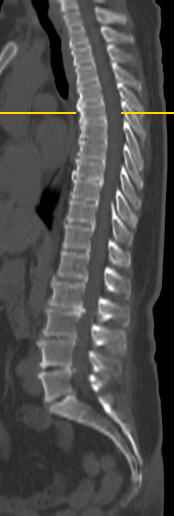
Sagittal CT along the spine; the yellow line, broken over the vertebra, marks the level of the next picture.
The slice is at T6.
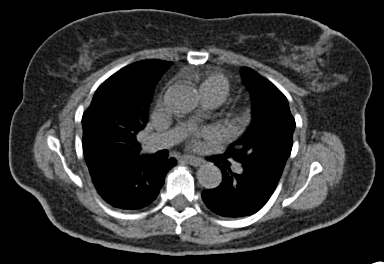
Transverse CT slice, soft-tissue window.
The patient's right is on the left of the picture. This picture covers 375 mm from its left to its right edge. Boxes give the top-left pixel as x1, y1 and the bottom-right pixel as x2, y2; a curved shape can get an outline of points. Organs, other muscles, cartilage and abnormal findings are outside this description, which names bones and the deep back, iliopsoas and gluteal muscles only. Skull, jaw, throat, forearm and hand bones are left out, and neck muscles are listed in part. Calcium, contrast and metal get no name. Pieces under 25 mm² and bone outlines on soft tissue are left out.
On this slice:
- Part of T5: x1=176 y1=226 x2=180 y2=233
- T6 vertebra: x1=167 y1=168 x2=193 y2=200 and x1=162 y1=207 x2=197 y2=223
- Left 4th rib: x1=270 y1=80 x2=290 y2=100
- Left 5th rib: x1=296 y1=115 x2=301 y2=126
- Left 6th rib: x1=291 y1=143 x2=297 y2=157
- Left 7th rib: outline 279,186 280,189 274,202 253,222 241,226 227,226 214,220 240,221 252,217 264,208
- Right 4th rib: x1=90 y1=66 x2=121 y2=92
- Right 5th rib: x1=76 y1=106 x2=83 y2=122
- Right 6th rib: x1=76 y1=137 x2=81 y2=157
- Right 7th rib: x1=105 y1=202 x2=164 y2=218
- Sternum: x1=187 y1=51 x2=208 y2=64
- Left scapula: x1=283 y1=162 x2=321 y2=205
- Right scapula: outline 50,136 58,141 59,151 65,165 79,178 80,186 65,170 60,156 49,147 48,138
- Left deep back muscles: x1=184 y1=218 x2=215 y2=237
- Right deep back muscles: x1=139 y1=215 x2=173 y2=233